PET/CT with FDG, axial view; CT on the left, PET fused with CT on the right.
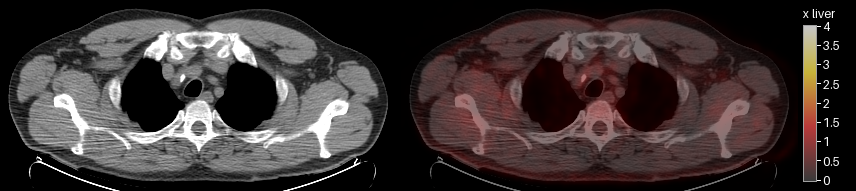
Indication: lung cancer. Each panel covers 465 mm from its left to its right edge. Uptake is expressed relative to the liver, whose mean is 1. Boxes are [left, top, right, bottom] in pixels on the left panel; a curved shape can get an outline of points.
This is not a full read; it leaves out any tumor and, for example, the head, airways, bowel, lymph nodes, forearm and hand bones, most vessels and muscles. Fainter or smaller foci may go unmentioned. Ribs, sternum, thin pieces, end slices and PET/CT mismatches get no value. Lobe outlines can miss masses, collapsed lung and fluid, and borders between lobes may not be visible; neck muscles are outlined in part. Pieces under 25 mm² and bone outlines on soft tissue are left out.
Lower neck and top of the chest.
Outlined structures:
Left lower lobe: [239, 114, 268, 130]
Left upper lobe: [216, 63, 275, 129]; mean uptake 0.2 times the liver's
Right upper lobe: [121, 59, 182, 131]; mean uptake 0.2 times the liver's
Left deep back muscles: [203, 139, 232, 162]; mean uptake 0.2 times the liver's
Right deep back muscles: [165, 139, 194, 162]; mean uptake 0.2 times the liver's
Left clavicle: [217, 44, 231, 57]
Right clavicle: [168, 45, 183, 59]
Left scapula: outline 336,98 343,98 349,104 344,114 331,119 326,138 330,153 328,156 321,155 320,141 310,130 283,142 270,141 278,135 306,127; mean uptake 0.4 times the liver's
Right scapula: outline 63,92 73,98 88,121 103,127 108,125 128,144 108,132 90,133 86,129 81,152 74,152 71,148 79,138 78,131 69,111 54,104 54,97; mean uptake 0.5 times the liver's
Sternum: [176, 32, 224, 48]
Vertebra: outline 204,104 210,112 211,128 224,134 211,137 199,148 185,136 171,136 174,130 183,126 190,106
Right ribs: [145, 41, 163, 61] and [110, 82, 120, 105] and outline 181,111 181,123 167,135 152,142 142,142 132,137 131,134 134,133 156,132 166,127
Left ribs: [236, 42, 256, 66] and [276, 79, 286, 101] and [213, 111, 227, 127] and [240, 131, 269, 141]